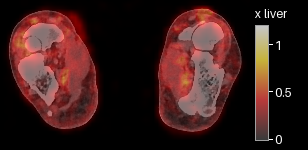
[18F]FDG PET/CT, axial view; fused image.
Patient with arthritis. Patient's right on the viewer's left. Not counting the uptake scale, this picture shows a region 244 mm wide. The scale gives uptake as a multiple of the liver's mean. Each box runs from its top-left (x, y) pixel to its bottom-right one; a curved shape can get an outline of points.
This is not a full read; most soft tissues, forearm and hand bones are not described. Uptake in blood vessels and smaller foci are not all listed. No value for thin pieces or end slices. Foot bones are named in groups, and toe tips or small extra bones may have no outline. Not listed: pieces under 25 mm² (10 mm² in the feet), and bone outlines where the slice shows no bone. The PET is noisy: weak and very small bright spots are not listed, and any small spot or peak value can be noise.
The slice passes through the ankles or feet.
The left tarsal bones are at (179, 20) to (225, 116), mean uptake 0.1 times the liver's. The right tarsal bones are at (19, 22) to (63, 104), mean uptake 0.1 times the liver's.